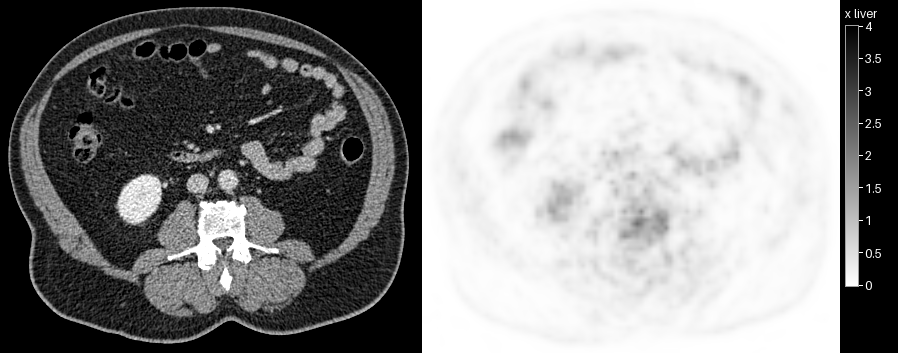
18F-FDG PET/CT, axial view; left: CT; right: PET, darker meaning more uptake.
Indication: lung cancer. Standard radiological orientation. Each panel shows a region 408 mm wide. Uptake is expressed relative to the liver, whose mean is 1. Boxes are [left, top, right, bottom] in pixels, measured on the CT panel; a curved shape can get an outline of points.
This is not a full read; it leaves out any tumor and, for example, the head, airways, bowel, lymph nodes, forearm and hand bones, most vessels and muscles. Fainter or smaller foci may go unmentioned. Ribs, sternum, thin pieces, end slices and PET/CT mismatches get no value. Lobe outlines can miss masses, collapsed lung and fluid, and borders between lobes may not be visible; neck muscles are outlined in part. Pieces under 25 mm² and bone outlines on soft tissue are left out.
Abdomen.
| Structure | Location | Uptake |
|---|---|---|
| right kidney | [117, 175, 161, 223] | mean uptake 0.9 times the liver's |
| aorta | [217, 169, 238, 188] | mean uptake 0.5 times the liver's |
| inferior vena cava | [186, 174, 208, 193] | mean uptake 0.5 times the liver's |
| left deep back muscles | [234, 255, 299, 308] | mean uptake 0.3 times the liver's |
| right deep back muscles | [148, 263, 219, 310] | mean uptake 0.3 times the liver's |
| left psoas | [245, 198, 281, 242] | mean uptake 0.4 times the liver's |
| right psoas | [159, 203, 196, 250] | mean uptake 0.5 times the liver's |
| vertebrae (parts of two levels) | outline 217,201 231,201 235,208 244,208 244,237 249,243 278,251 268,253 249,247 250,259 246,262 245,252 236,247 228,250 234,237 225,234 211,238 211,243 219,251 214,248 207,252 204,261 207,268 200,267 199,257 193,251 169,259 200,242 202,203 214,204 and [234, 249, 241, 259] and [206, 251, 214, 262] and [220, 269, 231, 287] | mean uptake 1.2 times the liver's |